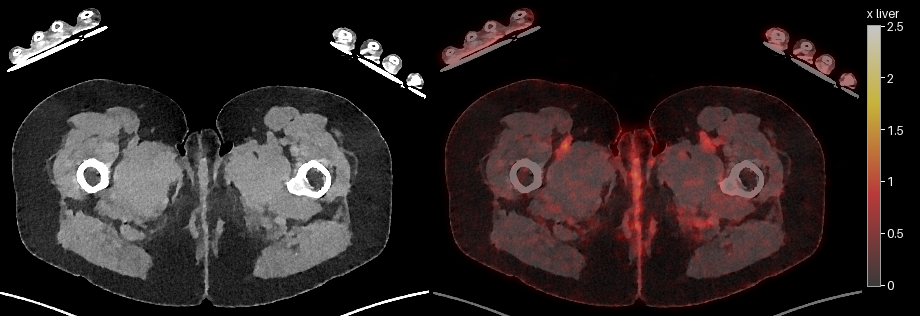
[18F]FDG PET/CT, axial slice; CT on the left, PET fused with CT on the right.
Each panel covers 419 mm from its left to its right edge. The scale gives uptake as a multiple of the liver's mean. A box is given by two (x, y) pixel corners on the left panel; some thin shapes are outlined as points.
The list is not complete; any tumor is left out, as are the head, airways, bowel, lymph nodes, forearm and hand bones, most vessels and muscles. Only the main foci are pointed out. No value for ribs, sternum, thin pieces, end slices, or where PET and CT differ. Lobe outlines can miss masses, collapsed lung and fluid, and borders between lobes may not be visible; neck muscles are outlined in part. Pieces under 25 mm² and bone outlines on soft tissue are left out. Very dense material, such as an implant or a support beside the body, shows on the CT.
Upper thighs.
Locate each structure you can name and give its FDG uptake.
Left gluteus maximus, (259, 214)-(347, 276), mean uptake 0.2 times the liver's. Right gluteus maximus, (62, 213)-(147, 273), mean uptake 0.2 times the liver's. Left femur (289, 159)-(331, 197): mean uptake 0.2 times the liver's. Right femur (76, 158)-(108, 192): mean uptake 0.2 times the liver's.